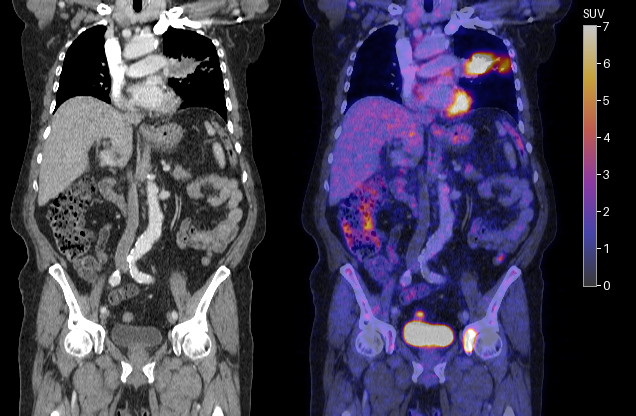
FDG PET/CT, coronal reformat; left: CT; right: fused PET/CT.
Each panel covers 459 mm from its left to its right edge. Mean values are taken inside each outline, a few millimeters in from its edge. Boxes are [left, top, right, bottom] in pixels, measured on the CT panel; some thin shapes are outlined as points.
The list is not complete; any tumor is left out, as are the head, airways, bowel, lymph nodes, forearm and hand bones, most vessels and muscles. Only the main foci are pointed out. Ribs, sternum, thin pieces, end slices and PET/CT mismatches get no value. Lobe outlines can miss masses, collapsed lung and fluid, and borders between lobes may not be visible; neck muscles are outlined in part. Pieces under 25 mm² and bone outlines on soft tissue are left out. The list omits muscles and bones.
The plane lies in the middle of the trunk.
[{"structure": "urinary bladder", "location": "[112, 324, 160, 346]", "uptake": "peak over SUV 7, where the scale ends"}, {"structure": "liver", "location": "[37, 96, 131, 205]", "uptake": "SUVmean about 2.1"}, {"structure": "left lower lobe", "location": "[181, 73, 226, 121]", "uptake": "SUVmean about 0.5"}, {"structure": "right lower lobe", "location": "outline 59,92 85,92 86,94 93,94 94,96 109,99 110,102 105,102 91,95 74,95 63,100 54,110 56,94"}, {"structure": "right middle lobe", "location": "[57, 75, 110, 98]", "uptake": "SUVmean about 0.5"}, {"structure": "left upper lobe", "location": "[163, 26, 215, 57] and [169, 71, 208, 102]", "uptake": "SUVmean about 0.7"}, {"structure": "right upper lobe", "location": "[61, 24, 107, 76]", "uptake": "SUVmean about 0.5"}, {"structure": "pancreas", "location": "[172, 167, 191, 181]", "uptake": "SUVmean about 1.1"}, {"structure": "spleen", "location": "[213, 142, 224, 168] and [204, 122, 213, 136]"}, {"structure": "stomach", "location": "[147, 124, 182, 151]", "uptake": "SUVmean about 2.1"}, {"structure": "left thyroid lobe", "location": "[136, 0, 159, 21]", "uptake": "SUVmean about 1.9"}, {"structure": "right thyroid lobe", "location": "[118, 0, 135, 21]"}, {"structure": "myocardium", "location": "[155, 92, 176, 115]", "uptake": "over SUV 7, where the scale ends"}, {"structure": "left atrium", "location": "[127, 81, 163, 110]", "uptake": "SUVmean about 1.9"}, {"structure": "right atrium", "location": "[111, 88, 134, 111]", "uptake": "SUVmean about 1.7"}, {"structure": "left ventricle", "location": "[157, 96, 165, 110]"}, {"structure": "aorta", "location": "[132, 178, 162, 256] and [124, 34, 156, 57]", "uptake": "SUVmean about 1.5"}, {"structure": "left iliac artery", "location": "[129, 259, 152, 282]", "uptake": "SUVmean about 1.3"}, {"structure": "left external iliac artery", "location": "[172, 311, 176, 318]"}, {"structure": "right iliac artery", "location": "[108, 270, 119, 284]", "uptake": "SUVmean about 1.6"}, {"structure": "right external iliac artery", "location": "[101, 307, 105, 312]"}, {"structure": "left external iliac vein", "location": "[167, 313, 174, 323]"}, {"structure": "left common iliac vein", "location": "[121, 264, 128, 271]"}, {"structure": "right common iliac vein", "location": "[115, 260, 123, 267]"}, {"structure": "right iliac vein", "location": "[99, 311, 107, 319]"}, {"structure": "inferior vena cava", "location": "[115, 189, 138, 258] and [124, 109, 140, 125] and [118, 157, 126, 166] and [127, 172, 128, 179]", "uptake": "SUVmean about 1.3"}, {"structure": "portal and splenic vein", "location": "[99, 150, 114, 166] and [163, 165, 170, 171]", "uptake": "SUVmean about 1.4"}, {"structure": "pulmonary artery", "location": "[125, 56, 164, 76]", "uptake": "SUVmean about 1.8"}]
There is a focus of increased uptake in the left hip bone (peak over SUV 7, where the scale ends), at [171, 328, 185, 351]. Increased uptake in the left lung field, in or next to the left upper lobe covers [171, 51, 220, 76] (peak over SUV 7, where the scale ends). A focus of increased uptake lies in the chest, left of the midline, next to the pulmonary artery, at [155, 71, 160, 78]; peak SUV 3.9 in this picture. A focus of increased uptake lies in the lower neck or upper chest, right of the midline, next to the right thyroid lobe, at [120, 11, 124, 20]; peak SUV 3.1 in this picture.
There is also increased uptake at [73, 214, 80, 229] and [53, 225, 58, 231] (highest among them: peak SUV 5.7 in this picture), outside the named organs. Uptake is also increased at [125, 311, 131, 316] (peak SUV 6.7 in this picture).